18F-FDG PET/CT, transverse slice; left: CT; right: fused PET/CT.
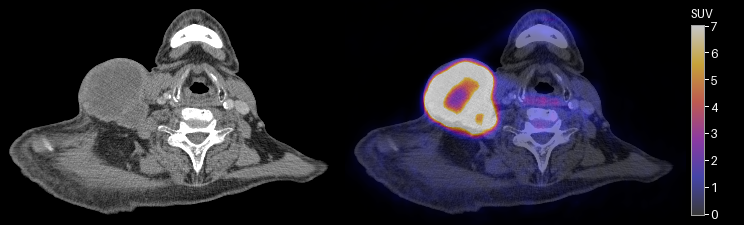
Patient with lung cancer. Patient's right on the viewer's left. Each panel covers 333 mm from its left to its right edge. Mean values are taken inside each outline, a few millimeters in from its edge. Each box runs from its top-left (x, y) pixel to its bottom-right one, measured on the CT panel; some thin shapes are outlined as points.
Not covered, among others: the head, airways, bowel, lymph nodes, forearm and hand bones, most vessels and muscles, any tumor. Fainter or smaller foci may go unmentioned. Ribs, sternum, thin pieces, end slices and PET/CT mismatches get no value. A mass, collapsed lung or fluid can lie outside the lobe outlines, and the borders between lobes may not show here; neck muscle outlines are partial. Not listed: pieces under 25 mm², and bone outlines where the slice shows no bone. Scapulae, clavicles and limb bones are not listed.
Level of the lower cervical spine.
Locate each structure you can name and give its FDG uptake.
The left deep back muscles (part) are at (205, 148) to (232, 175), SUVmean about 0.3. The right deep back muscles (part) are at (160, 148) to (187, 176), SUVmean about 0.4. The cervical vertebrae (parts of two levels) are at (182, 108) to (212, 121) and outline (213, 120) (214, 131) (232, 130) (205, 150) (197, 173) (190, 154) (179, 145) (170, 144) (170, 134) (160, 130) (159, 126) (169, 126) (176, 131) (180, 129) (180, 122) (184, 122) (195, 130) (184, 135) (198, 145) (210, 135) (202, 130), SUVmean about 0.7.
An area of increased uptake lies at the level of the lower neck, far right of the midline, covering (78, 59) to (154, 137); peak over SUV 7, where the scale ends.